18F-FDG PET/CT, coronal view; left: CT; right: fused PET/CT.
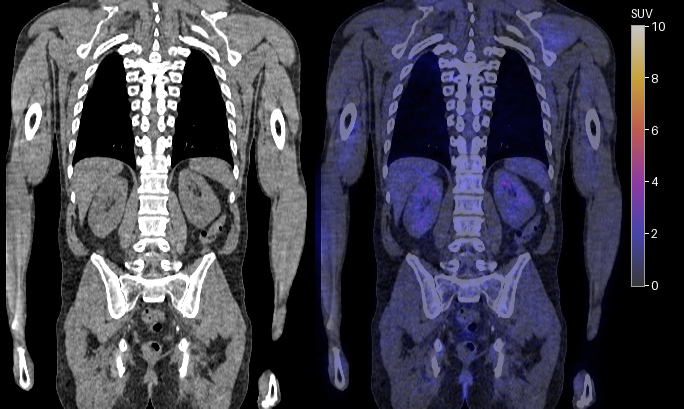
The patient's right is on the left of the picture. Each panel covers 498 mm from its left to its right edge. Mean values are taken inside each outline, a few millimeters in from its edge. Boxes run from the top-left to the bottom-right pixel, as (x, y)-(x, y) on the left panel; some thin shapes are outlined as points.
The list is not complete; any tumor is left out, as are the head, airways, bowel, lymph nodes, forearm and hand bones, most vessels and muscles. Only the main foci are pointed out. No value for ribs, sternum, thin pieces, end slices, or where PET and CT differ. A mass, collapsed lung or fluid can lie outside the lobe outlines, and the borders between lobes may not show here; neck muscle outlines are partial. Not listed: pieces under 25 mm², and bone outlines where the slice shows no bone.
The plane lies in the back part of the trunk.
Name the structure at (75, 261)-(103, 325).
Right gluteus medius, SUVmean 0.8.
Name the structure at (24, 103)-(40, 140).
Right humerus, SUVmean 0.7.
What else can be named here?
Right ilium: (90, 253)-(124, 318); SUVmean 1.1
Sacrum: (119, 274)-(187, 310); SUVmean 1.1
Right ischium: (115, 355)-(123, 376)
Left kidney: (178, 169)-(219, 228); SUVmean 1.6
Left gluteus maximus: (194, 315)-(243, 408); SUVmean 0.6
Right ribs: outline (121, 34) (125, 34) (126, 38) (124, 40) (112, 44) (94, 59) (93, 56) (100, 45) and (119, 43)-(132, 53) and (123, 58)-(133, 68) and (84, 66)-(96, 78) and (126, 71)-(137, 82) and (78, 84)-(86, 98) and (128, 86)-(138, 95) and (131, 99)-(139, 110) and (74, 101)-(81, 115) and (132, 114)-(138, 125) and (72, 118)-(78, 134) and (135, 137)-(140, 145) and (70, 141)-(74, 151) and (136, 158)-(140, 164) and (68, 165)-(71, 177) and (71, 191)-(73, 202)
Right kidney: (88, 176)-(127, 235); SUVmean 1.7
Left gluteus medius: (203, 263)-(236, 337); SUVmean 0.9
Vertebrae (parts of 17 levels): (153, 4)-(157, 10) and (155, 15)-(158, 22) and (154, 28)-(157, 37) and (152, 39)-(158, 50) and (134, 45)-(141, 53) and (168, 47)-(176, 55) and (149, 53)-(160, 63) and (135, 58)-(173, 74) and (137, 75)-(151, 89) and (155, 75)-(168, 87) and (140, 86)-(149, 100) and (156, 86)-(166, 98) and (157, 99)-(165, 113) and (142, 101)-(148, 113) and (141, 118)-(148, 130) and (158, 118)-(163, 130) and (141, 137)-(151, 153) and (156, 137)-(165, 153) and (140, 156)-(166, 172) and (137, 174)-(167, 192) and (138, 195)-(167, 213) and (138, 216)-(167, 234) and (133, 238)-(168, 250) and (125, 259)-(143, 269) and (161, 261)-(180, 269); SUVmean 1.4
Spleen: (189, 158)-(231, 187); SUVmean 1.3
Right deep back muscles: (131, 4)-(153, 57); SUVmean 0.8
Right gluteus maximus: (65, 310)-(118, 408); SUVmean 0.6
Left iliacus: (189, 263)-(197, 271)
Right psoas: (120, 186)-(136, 243); SUVmean 0.6
Left hip bone: (178, 338)-(188, 376)
Left ribs: (192, 26)-(207, 37) and outline (186, 36) (187, 38) (196, 39) (199, 43) (203, 43) (208, 47) (212, 47) (218, 56) (218, 61) (201, 46) (186, 44) (182, 40) and (178, 47)-(189, 55) and (174, 60)-(184, 68) and (214, 66)-(224, 80) and (169, 71)-(180, 82) and (222, 84)-(229, 98) and (168, 88)-(178, 97) and (227, 101)-(234, 117) and (167, 101)-(176, 110) and (166, 116)-(173, 127) and (229, 120)-(234, 136) and (166, 137)-(171, 147) and (230, 141)-(236, 153) and (167, 156)-(169, 164) and (234, 165)-(237, 177) and (230, 193)-(233, 202)
Right hip bone: (119, 340)-(126, 352)
Liver: (73, 158)-(123, 224); SUVmean 1.3
Right scapula: outline (105, 8) (116, 8) (106, 22) (104, 20) (100, 23) (88, 53) (85, 57) (81, 57) (78, 55) (77, 49) (81, 43) (90, 42) (97, 29) (100, 17) (105, 19) (108, 16) (108, 11); SUVmean 0.9
Right upper lobe: (92, 53)-(126, 85); SUVmean 0.7
Left ilium: outline (211, 251) (214, 258) (207, 268) (201, 283) (195, 316) (183, 316) (180, 310) (188, 292) (189, 278) (203, 257); SUVmean 1.2
Right lower lobe: (72, 83)-(134, 166); SUVmean 0.4
Right iliacus: (107, 261)-(114, 269)
Left scapula: outline (202, 11) (208, 15) (224, 11) (224, 16) (216, 20) (214, 25) (225, 36) (229, 50) (237, 51) (240, 54) (239, 61) (233, 67) (229, 63) (227, 45) (224, 38) (217, 31) (211, 29) (213, 26) (202, 16); SUVmean 1.1
Left psoas: (168, 191)-(185, 249); SUVmean 0.6
Left humerus: (271, 109)-(284, 149); SUVmean 0.5
Left lower lobe: (171, 51)-(232, 166); SUVmean 0.4
Left deep back muscles: (159, 2)-(179, 53); SUVmean 0.8